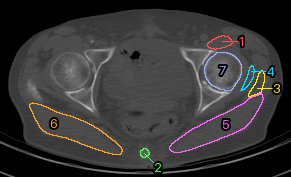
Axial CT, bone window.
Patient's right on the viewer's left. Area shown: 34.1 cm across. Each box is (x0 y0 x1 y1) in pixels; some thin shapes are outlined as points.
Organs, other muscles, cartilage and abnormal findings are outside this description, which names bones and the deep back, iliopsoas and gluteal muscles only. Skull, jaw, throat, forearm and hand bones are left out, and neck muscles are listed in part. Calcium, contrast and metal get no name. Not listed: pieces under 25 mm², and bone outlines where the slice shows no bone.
Pelvic level.
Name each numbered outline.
1: left iliopsoas
2: coccyx or lowest sacrum
3: left gluteus medius
4: left gluteus minimus
5: left gluteus maximus
6: right gluteus maximus
7: left femur
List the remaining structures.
Left hip bone around the acetabulum: outline 180,47 212,50 200,71 211,84 229,91 199,114 196,112 200,102 200,88 195,71 183,57
Right hip bone around the acetabulum: outline 113,47 110,58 100,66 95,77 92,101 96,113 93,113 71,99 65,91 79,86 86,79 91,68 84,55 86,50
Right femur: (50 52 89 90) and (28 81 39 99)
Right gluteus medius: (26 72 29 78)
Right iliopsoas: (62 35 84 49)